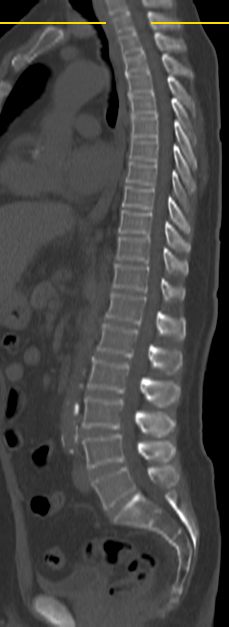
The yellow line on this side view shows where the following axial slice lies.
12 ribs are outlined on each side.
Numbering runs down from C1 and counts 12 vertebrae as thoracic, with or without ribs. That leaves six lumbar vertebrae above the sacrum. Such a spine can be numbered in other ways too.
The slice is at T1.
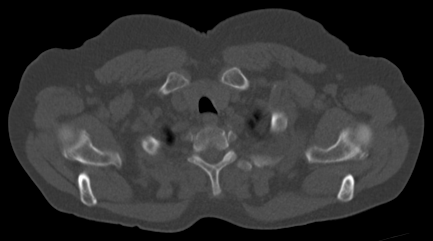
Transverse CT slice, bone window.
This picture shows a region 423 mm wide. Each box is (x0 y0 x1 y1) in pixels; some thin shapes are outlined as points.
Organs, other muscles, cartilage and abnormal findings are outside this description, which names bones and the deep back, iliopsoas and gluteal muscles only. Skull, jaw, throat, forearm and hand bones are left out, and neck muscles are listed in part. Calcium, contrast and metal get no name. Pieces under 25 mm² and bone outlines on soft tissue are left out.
On this slice:
T1: (193 128 227 151) and outline 193,154 210,165 215,165 225,155 235,154 235,159 218,171 219,193 213,193 210,175 199,165 188,161 187,158
Part of T2: (237 160 250 168)
Left rib 1: (271 112 286 133)
Left rib 2: (253 155 272 165)
Right rib 1: (142 137 159 153)
Left clavicle: (221 67 250 90)
Right clavicle: (158 72 188 94)
Left humerus: (350 122 374 151)
Right humerus: (55 123 80 149)
Left scapula: (304 127 366 162) and (337 173 354 200)
Right scapula: outline 82,129 96,147 113,149 121,157 120,164 88,169 96,200 93,204 84,203 79,195 77,179 84,166 62,153 77,141
Left paraspinal muscles: (222 166 247 193)
Right paraspinal muscles: (179 168 207 191)